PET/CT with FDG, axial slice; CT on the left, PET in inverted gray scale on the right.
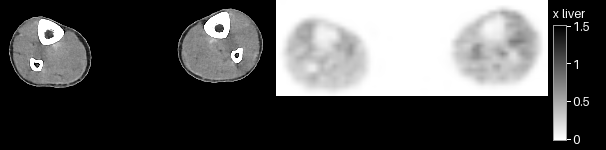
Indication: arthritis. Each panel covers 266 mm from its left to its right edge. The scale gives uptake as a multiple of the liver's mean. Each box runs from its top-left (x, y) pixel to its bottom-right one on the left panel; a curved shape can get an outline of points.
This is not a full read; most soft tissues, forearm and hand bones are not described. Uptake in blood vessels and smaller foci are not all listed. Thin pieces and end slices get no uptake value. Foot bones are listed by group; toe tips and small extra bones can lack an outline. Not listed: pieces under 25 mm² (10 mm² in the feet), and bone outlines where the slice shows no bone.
The slice passes through the lower legs.
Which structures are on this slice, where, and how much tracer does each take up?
Outlined structures:
- Left fibula: (232, 47) to (243, 62)
- Right fibula: (29, 57) to (42, 71)
- Left tibia: (204, 10) to (231, 39); mean uptake 0.1 times the liver's
- Right tibia: (37, 18) to (63, 45); mean uptake 0.1 times the liver's